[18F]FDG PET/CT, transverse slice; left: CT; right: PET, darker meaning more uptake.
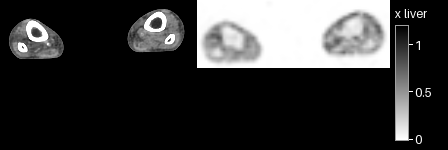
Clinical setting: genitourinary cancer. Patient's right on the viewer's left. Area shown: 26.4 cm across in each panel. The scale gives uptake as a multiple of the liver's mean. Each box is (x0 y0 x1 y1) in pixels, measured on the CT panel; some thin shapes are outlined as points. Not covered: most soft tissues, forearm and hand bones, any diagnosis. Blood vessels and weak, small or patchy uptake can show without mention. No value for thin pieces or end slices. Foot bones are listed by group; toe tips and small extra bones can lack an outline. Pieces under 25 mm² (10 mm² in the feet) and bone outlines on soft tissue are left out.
The slice passes through the lower legs.
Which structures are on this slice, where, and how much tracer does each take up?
Anatomy and uptake:
- Left fibula: (165 34 174 44)
- Right fibula: (18 43 27 52)
- Left tibia: (144 11 166 32); about 0.2 x liver
- Right tibia: (26 20 47 41); about 0.2 x liver